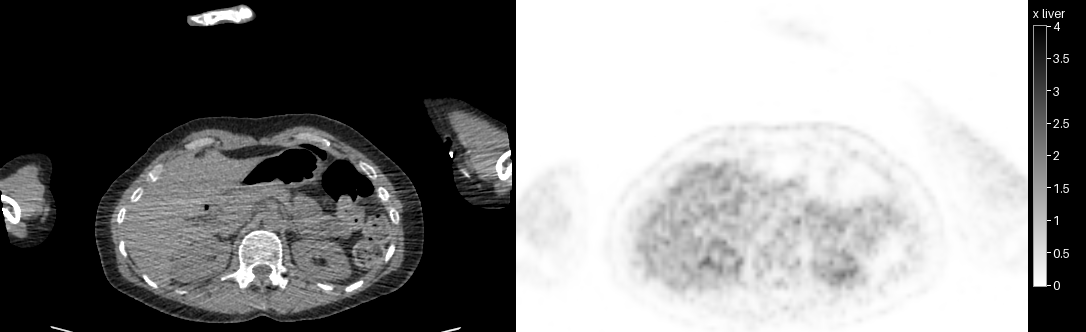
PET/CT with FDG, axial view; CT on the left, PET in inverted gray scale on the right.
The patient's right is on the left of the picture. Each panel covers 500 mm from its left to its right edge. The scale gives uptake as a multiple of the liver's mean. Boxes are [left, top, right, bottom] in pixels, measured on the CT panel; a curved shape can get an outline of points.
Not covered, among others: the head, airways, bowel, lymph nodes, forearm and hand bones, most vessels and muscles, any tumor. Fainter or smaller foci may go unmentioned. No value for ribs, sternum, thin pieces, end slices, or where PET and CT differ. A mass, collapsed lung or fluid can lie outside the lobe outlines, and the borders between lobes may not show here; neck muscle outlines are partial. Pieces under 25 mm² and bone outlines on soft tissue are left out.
Abdominal level.
Left adrenal gland: [292, 224, 300, 232]. Left kidney, [292, 241, 350, 280], mean uptake 1.1 times the liver's. The right kidney is at [172, 241, 229, 281], mean uptake 1.3 times the liver's. Liver, [124, 150, 264, 284], here 1.0 times the whole liver's mean. Pancreas [222, 186, 289, 215] and [299, 221, 312, 228]: mean uptake 0.8 times the liver's. Stomach [242, 146, 321, 189]: mean uptake 0.2 times the liver's. The aorta is at [262, 210, 284, 229], mean uptake 1.0 times the liver's. The inferior vena cava is at [219, 213, 248, 237], mean uptake 0.8 times the liver's. Left deep back muscles [271, 280, 328, 312]: mean uptake 0.3 times the liver's. Right deep back muscles, [191, 285, 257, 312], mean uptake 0.2 times the liver's. The right psoas is at [232, 260, 236, 267]. The left humerus is at [496, 153, 511, 179], mean uptake 0.1 times the liver's. Right humerus, [3, 196, 20, 223], mean uptake 0.4 times the liver's. Vertebra, [223, 231, 287, 287], mean uptake 0.8 times the liver's. Right ribs at [149, 174, 156, 179] and [132, 188, 142, 201] and [118, 208, 125, 222] and [120, 242, 125, 255] and [143, 276, 156, 287]. Left ribs: [360, 163, 376, 176] and [378, 188, 387, 199] and [391, 210, 397, 222] and [386, 245, 394, 261] and [346, 282, 362, 290] and [318, 284, 331, 289].
On PET there is increased uptake at [186, 257, 193, 264], in or next to the right kidney (peak uptake 2.4 times the liver's mean).